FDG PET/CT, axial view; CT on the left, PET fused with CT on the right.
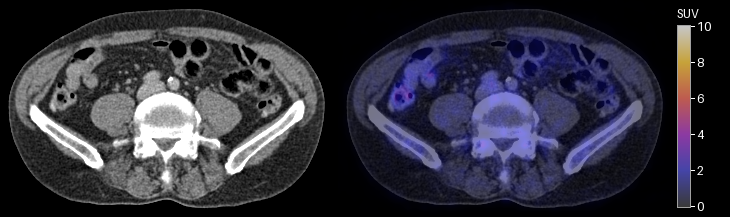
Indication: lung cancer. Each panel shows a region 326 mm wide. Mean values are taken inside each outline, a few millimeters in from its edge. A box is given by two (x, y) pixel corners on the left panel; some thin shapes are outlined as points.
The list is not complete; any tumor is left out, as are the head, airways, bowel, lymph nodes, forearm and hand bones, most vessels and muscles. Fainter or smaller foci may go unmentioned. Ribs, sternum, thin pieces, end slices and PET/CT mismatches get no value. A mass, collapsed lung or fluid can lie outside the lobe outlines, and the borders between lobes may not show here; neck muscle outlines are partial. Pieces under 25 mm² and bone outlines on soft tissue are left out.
Level of the iliac crests.
| Structure | Location | Uptake |
|---|---|---|
| left common iliac artery | (168, 77)-(179, 90) | - |
| right common iliac artery | (143, 71)-(159, 83) | - |
| left common iliac vein | (152, 81)-(164, 91) | - |
| right common iliac vein | (137, 84)-(151, 99) | - |
| left paraspinal muscles | (174, 161)-(222, 196) | mean SUV 0.7 |
| right paraspinal muscles | (105, 157)-(159, 196) | mean SUV 0.6 |
| left gluteus medius | outline (283, 135) (285, 135) (285, 139) (278, 150) (261, 164) (251, 165) (251, 160) (255, 155) | - |
| right gluteus medius | (52, 140)-(77, 160) | - |
| left psoas muscle | (197, 91)-(237, 131) | mean SUV 0.8 |
| right psoas muscle | (91, 94)-(133, 131) | mean SUV 1.0 |
| left iliac bone | outline (299, 99) (304, 102) (301, 119) (259, 148) (238, 172) (227, 172) (226, 165) (233, 151) (271, 128) | mean SUV 1.3 |
| right iliac bone | outline (29, 105) (36, 105) (55, 125) (96, 149) (102, 160) (100, 168) (90, 167) (71, 148) (40, 129) (30, 118) | mean SUV 1.1 |
| vertebrae (parts of two levels) | (136, 93)-(191, 116) and (132, 125)-(220, 161) and (113, 139)-(129, 147) and (144, 149)-(154, 155) and (176, 149)-(185, 156) and (163, 173)-(169, 181) | mean SUV 1.9 |